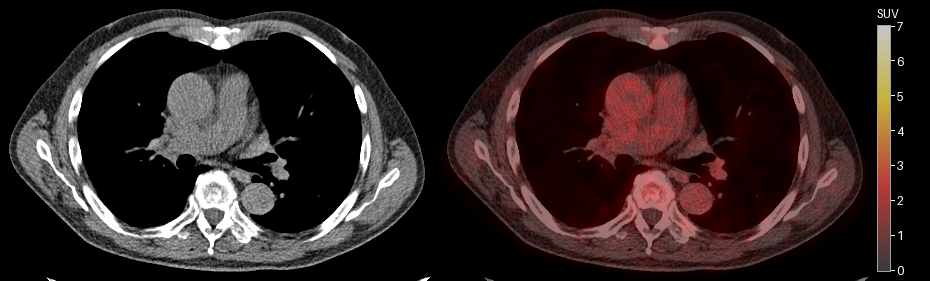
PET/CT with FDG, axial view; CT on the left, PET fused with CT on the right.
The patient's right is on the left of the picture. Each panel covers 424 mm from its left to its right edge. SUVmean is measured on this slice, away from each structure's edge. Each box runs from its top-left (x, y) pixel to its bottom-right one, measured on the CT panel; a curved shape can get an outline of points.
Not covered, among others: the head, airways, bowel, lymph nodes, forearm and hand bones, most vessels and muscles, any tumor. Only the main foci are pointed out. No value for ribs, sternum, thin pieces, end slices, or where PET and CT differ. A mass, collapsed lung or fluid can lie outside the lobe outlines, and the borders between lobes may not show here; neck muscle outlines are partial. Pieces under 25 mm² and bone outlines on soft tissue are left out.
Thoracic level.
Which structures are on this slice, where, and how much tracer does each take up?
The left lower lobe is at (251, 167) to (355, 230) and (253, 176) to (258, 180), SUVmean 0.4. The right lower lobe is at (111, 166) to (193, 227), SUVmean 0.6. Left upper lobe (223, 33) to (361, 169): SUVmean 0.4. The right upper lobe is at (79, 33) to (221, 209), SUVmean 0.4. Aorta, (168, 73) to (213, 118) and (242, 182) to (275, 213), SUVmean 1.6. Pulmonary artery (174, 74) to (247, 152) and (277, 164) to (289, 178): SUVmean 1.5. Left deep back muscles (217, 234) to (258, 257): SUVmean 0.7. Right deep back muscles (166, 233) to (205, 253): SUVmean 0.8. Left scapula at outline (393, 169) (397, 169) (398, 176) (389, 185) (382, 187) (375, 198) (357, 215) (347, 219) (346, 217) (351, 211) (373, 199) (380, 181). The right scapula is at outline (39, 140) (47, 145) (55, 168) (73, 186) (87, 209) (76, 200) (72, 189) (50, 163) (39, 155) (37, 150). Sternum at (207, 28) to (232, 49). Vertebrae (parts of three levels): (196, 173) to (233, 210) and (217, 210) to (249, 241) and (197, 213) to (209, 227) and (199, 225) to (224, 246) and (179, 231) to (185, 237) and (208, 248) to (212, 253). Right ribs: (99, 39) to (128, 63) and (69, 93) to (81, 121) and (69, 141) to (81, 173) and outline (85, 188) (92, 191) (123, 230) (138, 234) (139, 237) (119, 232) (109, 226) (89, 203) and outline (191, 198) (196, 205) (196, 215) (192, 221) (169, 237) (151, 237) (156, 231) (146, 230) (163, 227) (178, 218) (188, 210). Left ribs at (306, 39) to (335, 63) and (354, 87) to (366, 112) and (360, 136) to (369, 173) and outline (354, 193) (352, 206) (335, 226) (315, 240) (303, 241) (318, 234) (323, 222) and outline (236, 202) (240, 212) (259, 230) (260, 236) (251, 236) (234, 221) (232, 211).